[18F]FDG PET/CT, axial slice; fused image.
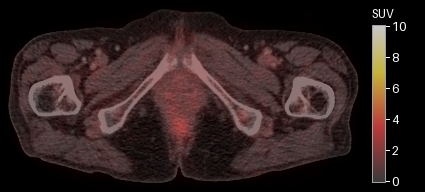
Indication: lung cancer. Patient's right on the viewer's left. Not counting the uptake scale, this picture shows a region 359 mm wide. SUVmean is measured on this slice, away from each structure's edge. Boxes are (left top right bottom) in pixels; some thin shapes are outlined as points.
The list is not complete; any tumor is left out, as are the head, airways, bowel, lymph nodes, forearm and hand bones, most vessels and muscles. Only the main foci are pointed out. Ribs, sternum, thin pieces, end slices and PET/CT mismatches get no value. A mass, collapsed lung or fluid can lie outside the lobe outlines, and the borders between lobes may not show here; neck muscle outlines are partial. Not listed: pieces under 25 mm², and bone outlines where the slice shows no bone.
Pelvis.
The left gluteus maximus is at (238 127 326 167), SUVmean 0.6. Right gluteus maximus (30 120 128 169): SUVmean 0.6. Left ischium and pubic bone, outline 188,55 194,55 231,98 261,113 260,127 255,134 248,135 239,129 208,85 185,68 184,58, SUVmean 1.0. Right ischium and pubic bone outline 165,56 174,56 177,61 174,68 164,72 132,105 118,129 111,134 102,132 98,113 123,102 158,68: SUVmean 0.8. The left femur is at (285 77 334 118), SUVmean 0.7. The right femur is at (28 75 80 116), SUVmean 0.6.